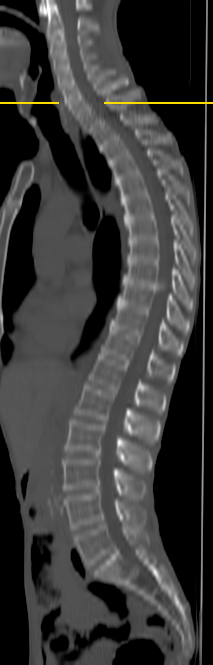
Sagittal CT along the spine; the yellow line, broken over the vertebra, marks the level of the next picture.
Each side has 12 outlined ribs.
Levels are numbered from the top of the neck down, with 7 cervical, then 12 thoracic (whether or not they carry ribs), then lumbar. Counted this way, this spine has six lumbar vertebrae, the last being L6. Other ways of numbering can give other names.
The line crosses the C7 vertebral body.
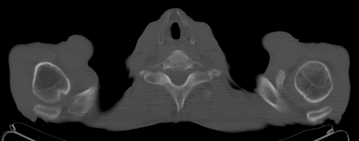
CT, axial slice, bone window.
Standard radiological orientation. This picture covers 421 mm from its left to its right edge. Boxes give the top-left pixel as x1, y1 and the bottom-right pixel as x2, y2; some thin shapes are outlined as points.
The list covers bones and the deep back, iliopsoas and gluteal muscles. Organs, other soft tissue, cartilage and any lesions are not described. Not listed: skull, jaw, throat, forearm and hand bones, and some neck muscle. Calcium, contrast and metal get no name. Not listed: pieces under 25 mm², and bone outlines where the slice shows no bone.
Part of C6 at x1=172 y1=50 x2=182 y2=55. C7 vertebra at x1=152 y1=54 x2=202 y2=69. The part of T1 is at outline 205,71 209,72 211,79 195,85 178,110 166,87 144,79 147,72 160,72 167,75 174,85 180,86 190,74. Left 1st rib: x1=212 y1=70 x2=218 y2=75. Right 1st rib at x1=140 y1=71 x2=146 y2=74. Left clavicle: x1=261 y1=78 x2=287 y2=110. The right clavicle is at x1=70 y1=87 x2=94 y2=113. Left humerus: x1=294 y1=61 x2=332 y2=103. Right humerus: x1=32 y1=61 x2=69 y2=103. Left scapula: x1=307 y1=106 x2=330 y2=121 and x1=276 y1=72 x2=286 y2=94. Right scapula at x1=34 y1=98 x2=62 y2=117. Left deep back muscles at x1=185 y1=92 x2=206 y2=115. Right deep back muscles at x1=149 y1=87 x2=172 y2=112.